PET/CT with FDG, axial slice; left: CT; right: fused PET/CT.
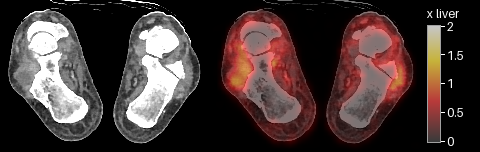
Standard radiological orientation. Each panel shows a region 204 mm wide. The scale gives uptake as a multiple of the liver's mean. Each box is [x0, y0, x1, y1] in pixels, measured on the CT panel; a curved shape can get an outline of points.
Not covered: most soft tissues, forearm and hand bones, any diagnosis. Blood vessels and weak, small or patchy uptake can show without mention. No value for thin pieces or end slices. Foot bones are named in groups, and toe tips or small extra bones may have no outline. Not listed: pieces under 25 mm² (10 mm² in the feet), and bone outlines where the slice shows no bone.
The slice passes through the ankles or feet.
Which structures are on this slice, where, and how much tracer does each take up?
| Structure | Location | Uptake |
|---|---|---|
| left tarsal bones | [127, 24, 183, 128] | mean uptake 0.2 times the liver's |
| right tarsal bones | [25, 20, 87, 123] | mean uptake 0.1 times the liver's away from the focus |
Focal uptake at the edge of the right tarsal bones, at [17, 43, 38, 87]: peak uptake 1.1 times the liver's mean. Focal uptake in the right ankle or foot, next to the right tarsal bones, at [58, 58, 64, 67]: peak uptake 1.0 times the liver's mean. A blood vessel, other physiologic uptake, inflammation or a lesion can look like this.